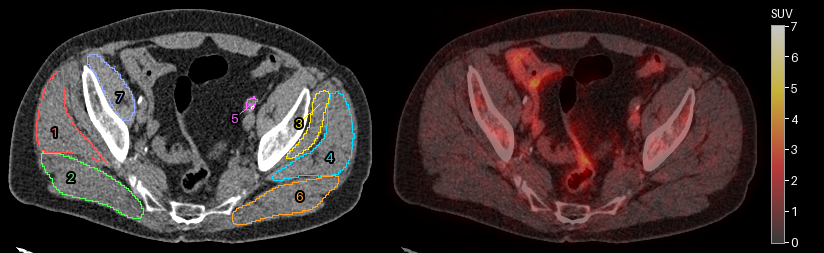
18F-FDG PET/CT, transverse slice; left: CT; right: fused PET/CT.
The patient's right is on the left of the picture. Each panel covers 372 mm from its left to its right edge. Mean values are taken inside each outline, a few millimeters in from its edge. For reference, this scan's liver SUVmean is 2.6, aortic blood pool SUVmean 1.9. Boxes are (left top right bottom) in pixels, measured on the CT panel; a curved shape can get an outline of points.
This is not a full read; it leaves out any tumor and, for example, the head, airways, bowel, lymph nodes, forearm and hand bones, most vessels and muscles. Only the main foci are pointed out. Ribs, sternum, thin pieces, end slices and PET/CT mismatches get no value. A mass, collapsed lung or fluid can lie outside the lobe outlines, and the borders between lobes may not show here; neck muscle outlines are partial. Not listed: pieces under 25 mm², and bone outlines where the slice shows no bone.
Pelvic level.
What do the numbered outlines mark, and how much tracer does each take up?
1: right gluteus medius, mean SUV 0.6
2: right gluteus maximus, mean SUV 0.5
3: left gluteus minimus, mean SUV 0.6
4: left gluteus medius, mean SUV 0.6
5: left iliac artery
6: left gluteus maximus, mean SUV 0.5
7: right iliopsoas muscle, mean SUV 0.8
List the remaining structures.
Right iliac artery: (138 96 145 104)
Left iliac vein: (242 111 254 129)
Right iliac vein: (136 105 146 123)
Right gluteus minimus: outline 69,67 77,68 81,101 100,134 103,146 96,143 76,120 67,84; mean SUV 0.6
Left iliopsoas muscle: (256 70 311 130); mean SUV 0.7
Left iliac bone: (258 88 309 170); mean SUV 1.3
Right iliac bone: (82 67 128 161) and (129 176 135 184); mean SUV 1.4
Sacrum: (169 196 238 224) and (136 182 165 210); mean SUV 0.7